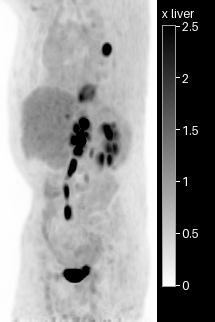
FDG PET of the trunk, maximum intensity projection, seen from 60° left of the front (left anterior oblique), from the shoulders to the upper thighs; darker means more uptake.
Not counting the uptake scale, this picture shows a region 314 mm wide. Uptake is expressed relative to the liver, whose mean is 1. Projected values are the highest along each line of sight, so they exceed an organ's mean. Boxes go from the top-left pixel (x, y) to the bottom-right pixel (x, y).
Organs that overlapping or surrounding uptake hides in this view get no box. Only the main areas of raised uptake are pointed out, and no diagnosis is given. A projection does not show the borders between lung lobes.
| Structure | Location | Uptake |
|---|---|---|
| liver | (19, 85) to (84, 172) | projected value about 1.1 x the liver's mean |
| right kidney | (65, 111) to (95, 162) | peak over 2.5 x liver, where the scale ends |
| left kidney | (88, 121) to (126, 167) | peak over 2.5 x liver, where the scale ends |
| urinary bladder | (60, 264) to (93, 282) | peak over 2.5 x liver, where the scale ends |
There is a focus of increased uptake in the left lung field, in or next to the left lower lobe (peak over 2.5 x liver, where the scale ends), at (101, 42) to (112, 57). Focal uptake in the chest, right of the midline, at (76, 84) to (96, 102): peak over 2.5 x liver, where the scale ends.
Further increased uptake at (63, 204) to (71, 220) and (63, 184) to (69, 197) (brightest of these: peak over 2.5 x liver, where the scale ends) lies outside the named organs, though on this projection it may overlap them.